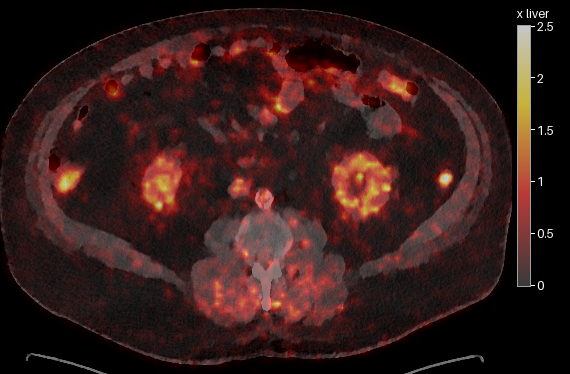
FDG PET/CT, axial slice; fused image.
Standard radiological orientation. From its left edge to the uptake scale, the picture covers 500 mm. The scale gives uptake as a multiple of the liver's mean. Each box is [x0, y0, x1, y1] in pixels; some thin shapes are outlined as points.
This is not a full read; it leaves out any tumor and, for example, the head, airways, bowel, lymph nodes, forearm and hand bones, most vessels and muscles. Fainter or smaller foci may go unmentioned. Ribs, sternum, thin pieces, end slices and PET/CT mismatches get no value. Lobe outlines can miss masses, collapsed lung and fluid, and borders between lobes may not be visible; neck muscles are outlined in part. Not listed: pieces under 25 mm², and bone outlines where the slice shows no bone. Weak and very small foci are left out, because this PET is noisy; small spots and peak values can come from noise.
The slice passes through the abdomen.
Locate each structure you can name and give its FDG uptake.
[{"structure": "left kidney", "location": "[332, 153, 390, 217]", "uptake": "mean uptake 1.2 times the liver's"}, {"structure": "right kidney", "location": "[143, 156, 180, 205]", "uptake": "mean uptake 1.1 times the liver's"}, {"structure": "aorta", "location": "[255, 189, 272, 206]", "uptake": "mean uptake 1.0 times the liver's"}, {"structure": "inferior vena cava", "location": "[229, 178, 249, 197]", "uptake": "mean uptake 1.1 times the liver's"}, {"structure": "left deep back muscles", "location": "[274, 270, 342, 321]", "uptake": "mean uptake 0.5 times the liver's"}, {"structure": "right deep back muscles", "location": "[197, 274, 260, 321]", "uptake": "mean uptake 0.6 times the liver's"}, {"structure": "left psoas", "location": "[289, 213, 323, 261]", "uptake": "mean uptake 0.3 times the liver's"}, {"structure": "right psoas", "location": "[208, 219, 234, 264]", "uptake": "mean uptake 0.1 times the liver's"}, {"structure": "vertebra", "location": "[252, 264, 281, 309]"}]
There is also increased uptake at [441, 174, 449, 182] and [62, 180, 67, 187] (brightest of these: peak over 2.5 x liver, where the scale ends), outside the named organs.